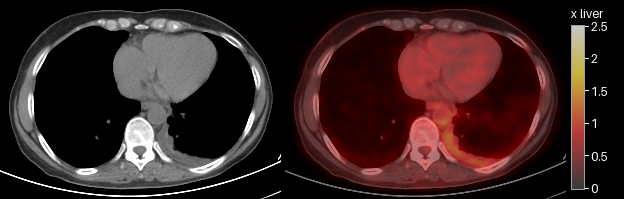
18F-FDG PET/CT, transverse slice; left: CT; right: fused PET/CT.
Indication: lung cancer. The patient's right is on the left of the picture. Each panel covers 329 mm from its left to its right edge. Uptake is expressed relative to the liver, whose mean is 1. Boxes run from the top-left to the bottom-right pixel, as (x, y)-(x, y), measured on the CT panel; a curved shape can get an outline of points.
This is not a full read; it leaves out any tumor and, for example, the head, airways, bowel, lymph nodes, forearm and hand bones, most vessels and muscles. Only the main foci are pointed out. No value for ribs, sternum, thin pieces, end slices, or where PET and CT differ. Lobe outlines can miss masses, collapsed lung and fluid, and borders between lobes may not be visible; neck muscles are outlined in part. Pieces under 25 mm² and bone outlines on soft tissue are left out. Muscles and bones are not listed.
Thoracic level.
[{"structure": "left lower lobe", "location": "(168, 67)-(253, 157)", "uptake": "mean uptake 0.4 times the liver's"}, {"structure": "right lower lobe", "location": "(34, 67)-(139, 167)", "uptake": "mean uptake 0.3 times the liver's"}, {"structure": "right middle lobe", "location": "(41, 27)-(127, 78)", "uptake": "mean uptake 0.2 times the liver's"}, {"structure": "left upper lobe", "location": "(207, 33)-(248, 79)"}, {"structure": "myocardium", "location": "outline (193, 34) (204, 35) (212, 41) (217, 52) (216, 61) (207, 79) (194, 93) (175, 100) (166, 96) (162, 89) (177, 93) (191, 87) (211, 61) (212, 51) (209, 44) (200, 38) (190, 41) (175, 63) (162, 75) (159, 84) (155, 71)"}, {"structure": "right atrium", "location": "(113, 49)-(150, 95)", "uptake": "mean uptake 0.8 times the liver's"}, {"structure": "left ventricle", "location": "(160, 39)-(211, 92)", "uptake": "mean uptake 0.7 times the liver's"}, {"structure": "right ventricle", "location": "(133, 35)-(190, 72)", "uptake": "mean uptake 0.7 times the liver's"}, {"structure": "aorta", "location": "(147, 104)-(166, 125)", "uptake": "mean uptake 0.9 times the liver's"}, {"structure": "inferior vena cava", "location": "(119, 88)-(139, 98)"}]